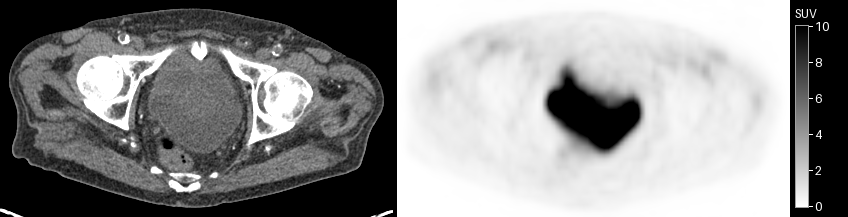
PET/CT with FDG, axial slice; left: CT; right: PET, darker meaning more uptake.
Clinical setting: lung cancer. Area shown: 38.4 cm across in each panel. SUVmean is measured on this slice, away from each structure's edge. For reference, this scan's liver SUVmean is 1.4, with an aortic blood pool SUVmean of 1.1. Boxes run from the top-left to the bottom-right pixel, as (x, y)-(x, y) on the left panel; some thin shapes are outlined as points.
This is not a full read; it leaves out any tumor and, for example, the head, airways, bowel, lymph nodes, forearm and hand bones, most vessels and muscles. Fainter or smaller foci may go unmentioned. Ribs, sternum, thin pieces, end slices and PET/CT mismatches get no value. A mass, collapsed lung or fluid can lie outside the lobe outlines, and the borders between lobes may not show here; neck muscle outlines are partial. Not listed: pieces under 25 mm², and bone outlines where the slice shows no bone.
Pelvic level.
[{"structure": "urinary bladder", "location": "(146, 60)-(246, 156)", "uptake": "peak above SUV 10, the top of the scale"}, {"structure": "left femoral artery", "location": "(272, 44)-(282, 55)"}, {"structure": "right external iliac or femoral artery", "location": "(118, 33)-(128, 43)"}, {"structure": "left femoral vein", "location": "(255, 47)-(270, 60)"}, {"structure": "right external iliac or femoral vein", "location": "(131, 36)-(143, 49)"}, {"structure": "left gluteus maximus", "location": "(220, 144)-(336, 189)", "uptake": "SUVmean 0.7"}, {"structure": "right gluteus maximus", "location": "outline (43, 122) (71, 125) (101, 147) (133, 159) (156, 176) (159, 186) (151, 189) (132, 185) (79, 161) (44, 151) (37, 143) (38, 125)", "uptake": "SUVmean 0.8"}, {"structure": "right gluteus medius", "location": "(20, 70)-(60, 118)", "uptake": "SUVmean 1.2"}, {"structure": "right gluteus minimus", "location": "outline (54, 69) (69, 91) (79, 99) (82, 109) (67, 103) (50, 86) (49, 75)", "uptake": "SUVmean 1.2"}, {"structure": "left iliopsoas", "location": "(281, 53)-(314, 72)", "uptake": "SUVmean 2.0"}, {"structure": "right iliopsoas", "location": "(81, 32)-(119, 52)", "uptake": "SUVmean 2.0"}, {"structure": "left hip bone around the acetabulum", "location": "outline (218, 47) (230, 50) (238, 58) (276, 69) (270, 80) (260, 82) (257, 97) (260, 104) (263, 107) (265, 104) (275, 115) (291, 119) (293, 126) (290, 129) (247, 144) (254, 123) (251, 85) (232, 71) (224, 56) (215, 49)", "uptake": "SUVmean 1.0"}, {"structure": "left pubic body", "location": "(201, 42)-(208, 57)"}, {"structure": "right ilium, acetabulum and superior pubic ramus", "location": "outline (169, 47) (174, 47) (174, 51) (159, 68) (144, 75) (137, 84) (128, 110) (128, 129) (104, 120) (87, 108) (89, 98) (109, 95) (117, 86) (118, 69) (110, 60) (112, 56) (148, 56)", "uptake": "SUVmean 0.9"}, {"structure": "right pubic body", "location": "(191, 42)-(199, 55)"}, {"structure": "sacrum", "location": "(151, 167)-(216, 191)", "uptake": "SUVmean 0.8"}, {"structure": "left femur", "location": "(264, 71)-(313, 121)", "uptake": "SUVmean 0.6"}, {"structure": "right femur", "location": "(76, 55)-(123, 100)", "uptake": "SUVmean 0.6"}]